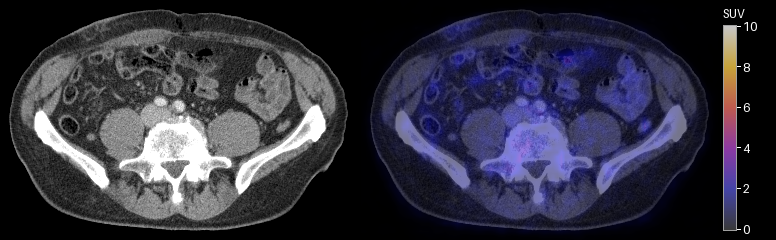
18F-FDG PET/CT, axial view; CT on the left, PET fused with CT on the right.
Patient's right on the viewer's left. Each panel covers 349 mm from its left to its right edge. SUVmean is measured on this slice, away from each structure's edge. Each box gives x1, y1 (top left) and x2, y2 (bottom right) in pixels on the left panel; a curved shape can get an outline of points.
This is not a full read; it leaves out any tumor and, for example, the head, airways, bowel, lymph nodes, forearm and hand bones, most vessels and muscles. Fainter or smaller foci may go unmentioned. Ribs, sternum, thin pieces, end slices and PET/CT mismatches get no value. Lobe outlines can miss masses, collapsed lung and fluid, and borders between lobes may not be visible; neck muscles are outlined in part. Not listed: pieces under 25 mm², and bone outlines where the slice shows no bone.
Lower abdomen, at the iliac crests.
Structures:
- Left common iliac artery: x1=173 y1=100 x2=185 y2=110
- Right common iliac artery: x1=155 y1=96 x2=166 y2=106
- Left common iliac vein: x1=160 y1=108 x2=171 y2=118
- Right common iliac vein: x1=141 y1=105 x2=159 y2=126; SUVmean about 1.8
- Left deep back muscles: x1=184 y1=182 x2=232 y2=218; SUVmean about 0.8
- Right deep back muscles: x1=110 y1=179 x2=169 y2=216; SUVmean about 0.8
- Left gluteus medius: outline 292,150 300,150 296,158 269,175 255,179 256,173 267,162
- Left psoas: x1=207 y1=111 x2=257 y2=153; SUVmean about 1.0
- Right psoas: x1=99 y1=110 x2=143 y2=156; SUVmean about 1.0
- Left ilium: outline 312,105 319,105 325,120 325,130 319,138 306,139 299,146 267,159 254,171 248,186 238,193 235,180 241,165 285,142 300,126; SUVmean about 1.3
- Right ilium: outline 39,108 70,147 105,170 108,179 105,187 99,187 71,156 53,149 39,138 35,130 35,114; SUVmean about 1.2
- Vertebrae (parts of two levels): outline 186,122 205,139 203,147 210,156 225,157 231,164 213,167 206,179 195,170 186,170 177,185 177,198 173,198 173,185 163,173 155,173 149,181 144,181 134,170 121,169 123,160 141,155 146,139 156,125 and x1=187 y1=171 x2=197 y2=181 and x1=155 y1=174 x2=160 y2=179; SUVmean about 1.9